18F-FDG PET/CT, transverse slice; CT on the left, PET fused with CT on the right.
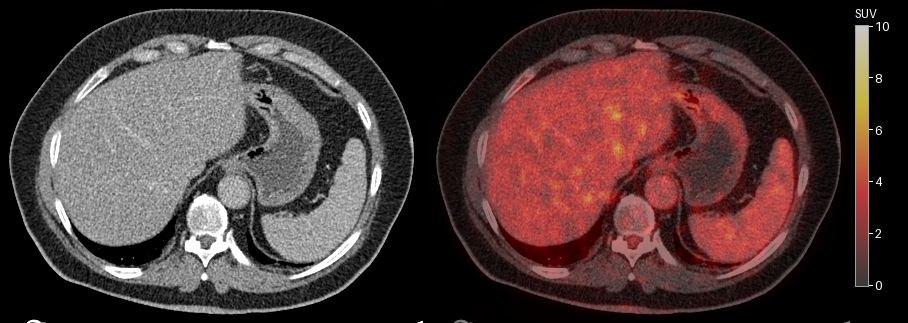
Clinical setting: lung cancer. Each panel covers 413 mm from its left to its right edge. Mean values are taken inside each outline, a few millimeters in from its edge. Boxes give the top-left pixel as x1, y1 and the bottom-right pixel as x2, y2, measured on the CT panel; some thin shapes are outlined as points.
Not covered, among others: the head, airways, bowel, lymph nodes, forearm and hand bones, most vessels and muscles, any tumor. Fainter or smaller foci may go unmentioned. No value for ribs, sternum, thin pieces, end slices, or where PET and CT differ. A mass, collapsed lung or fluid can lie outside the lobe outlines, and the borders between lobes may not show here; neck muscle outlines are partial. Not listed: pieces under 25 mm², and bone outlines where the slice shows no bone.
Level of the lung bases and upper abdomen.
Anatomy and uptake:
Liver: x1=57 y1=52 x2=247 y2=245; SUVmean 3.1
Left lower lobe: x1=246 y1=233 x2=274 y2=263
Right lower lobe: outline 174,218 173,232 164,248 156,257 139,265 117,265 103,259 84,245 75,232 101,246 127,247 154,238; SUVmean 1.7
Spleen: x1=261 y1=138 x2=365 y2=262; SUVmean 3.1
Stomach: x1=226 y1=84 x2=321 y2=206; SUVmean 1.6; in or next to it: peak SUV 4.9 in this picture
Aorta: x1=218 y1=176 x2=250 y2=208; SUVmean 2.6
Inferior vena cava: x1=185 y1=170 x2=194 y2=182
Left deep back muscles: x1=209 y1=256 x2=262 y2=288; SUVmean 0.8
Right deep back muscles: x1=152 y1=255 x2=199 y2=286; SUVmean 1.0
Sternum: x1=211 y1=43 x2=222 y2=47
Vertebrae (parts of two levels): outline 201,195 213,198 224,207 227,220 222,231 220,232 223,221 220,213 213,205 203,202 192,206 195,199 and x1=212 y1=236 x2=227 y2=246 and x1=186 y1=238 x2=197 y2=245 and outline 186,243 193,244 203,250 225,246 227,248 215,252 205,265 196,252 186,251
Right ribs: x1=75 y1=70 x2=105 y2=102 and x1=51 y1=133 x2=59 y2=165 and x1=57 y1=201 x2=70 y2=232 and x1=106 y1=267 x2=142 y2=277
Left ribs: x1=358 y1=104 x2=370 y2=128 and x1=371 y1=167 x2=379 y2=195 and x1=226 y1=232 x2=249 y2=264 and outline 355,233 357,237 354,242 336,260 310,274 291,279 291,276 322,263